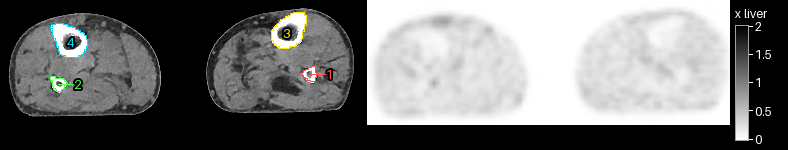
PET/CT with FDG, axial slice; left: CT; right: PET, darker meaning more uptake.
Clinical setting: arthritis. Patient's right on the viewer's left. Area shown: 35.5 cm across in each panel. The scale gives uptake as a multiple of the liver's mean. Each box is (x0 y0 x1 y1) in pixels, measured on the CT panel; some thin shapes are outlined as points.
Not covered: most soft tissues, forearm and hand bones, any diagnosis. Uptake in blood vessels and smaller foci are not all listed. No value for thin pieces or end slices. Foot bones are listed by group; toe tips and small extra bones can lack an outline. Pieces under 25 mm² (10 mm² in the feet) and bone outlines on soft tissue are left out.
Lower legs.
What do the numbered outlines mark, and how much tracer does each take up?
1: left fibula
2: right fibula
3: left tibia, mean uptake 0.1 times the liver's
4: right tibia, mean uptake 0.1 times the liver's